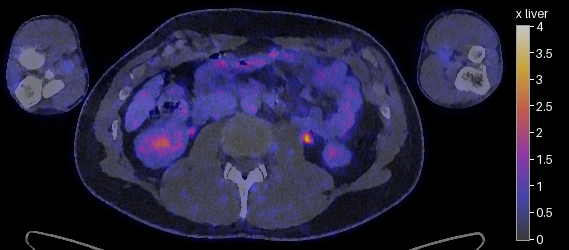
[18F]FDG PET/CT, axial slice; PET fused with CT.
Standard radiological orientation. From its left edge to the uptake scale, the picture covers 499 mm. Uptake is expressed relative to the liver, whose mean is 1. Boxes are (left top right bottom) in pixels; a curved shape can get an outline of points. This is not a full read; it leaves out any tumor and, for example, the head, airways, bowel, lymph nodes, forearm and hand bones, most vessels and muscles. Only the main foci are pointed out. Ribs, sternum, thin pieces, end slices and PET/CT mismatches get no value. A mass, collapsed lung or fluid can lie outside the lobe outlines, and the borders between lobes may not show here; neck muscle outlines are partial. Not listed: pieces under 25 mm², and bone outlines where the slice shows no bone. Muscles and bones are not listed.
Abdomen.
Structures:
Left kidney: (324 143 349 165)
Right kidney: (135 125 188 167); mean uptake 1.3 times the liver's
Liver: (126 78 158 130); mean uptake on this slice 0.9 times the whole liver's mean
Aorta: (241 95 260 111); mean uptake 0.9 times the liver's
Inferior vena cava: (213 95 235 116); mean uptake 0.7 times the liver's
On PET there is increased uptake at (154 139 168 146), in or next to the right kidney (peak uptake 2.3 times the liver's mean).
There is also increased uptake at (303 134 310 142) (peak uptake 3.6 times the liver's mean).